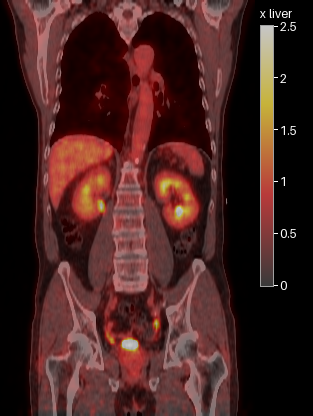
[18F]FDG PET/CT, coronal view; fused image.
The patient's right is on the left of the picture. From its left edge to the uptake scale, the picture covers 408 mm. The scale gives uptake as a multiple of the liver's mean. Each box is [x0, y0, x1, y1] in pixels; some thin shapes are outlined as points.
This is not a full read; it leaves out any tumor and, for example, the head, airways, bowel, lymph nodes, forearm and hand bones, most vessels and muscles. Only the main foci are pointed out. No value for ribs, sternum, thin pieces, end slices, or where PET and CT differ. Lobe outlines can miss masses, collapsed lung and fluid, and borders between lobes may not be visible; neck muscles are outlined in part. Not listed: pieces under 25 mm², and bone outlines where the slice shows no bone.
The plane lies in the back part of the trunk.
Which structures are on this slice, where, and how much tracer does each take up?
Right adrenal gland: [110, 160, 113, 165]. Left kidney, [153, 172, 198, 227], mean uptake 1.2 times the liver's. The right kidney is at [72, 166, 109, 221], mean uptake 1.2 times the liver's. Liver, [48, 134, 112, 212], here 1.1 times the whole liver's mean. Left lower lobe [149, 78, 211, 155]: mean uptake 0.2 times the liver's. Right lower lobe [51, 63, 129, 149]: mean uptake 0.3 times the liver's. The right middle lobe is at [59, 91, 74, 99]. Left upper lobe [133, 13, 200, 93]: mean uptake 0.2 times the liver's. Right upper lobe, [62, 13, 126, 90], mean uptake 0.2 times the liver's. The spleen is at [162, 141, 203, 174], mean uptake 0.7 times the liver's. Aorta, [132, 81, 152, 165] and [135, 47, 153, 74], mean uptake 0.8 times the liver's. The pulmonary artery is at [151, 72, 163, 87]. The right deep back muscles are at [109, 0, 116, 2]. Left gluteus medius [196, 272, 224, 349]: mean uptake 0.3 times the liver's. Right gluteus medius [40, 275, 64, 359]: mean uptake 0.3 times the liver's. Left gluteus minimus outline 192,300 194,300 196,318 200,322 206,337 209,338 211,349 205,349 202,346 202,341 194,331 190,318: mean uptake 0.4 times the liver's. Right gluteus minimus outline 67,307 72,313 71,331 67,335 63,346 51,356 52,347 62,331: mean uptake 0.3 times the liver's. Left psoas, [144, 197, 171, 284], mean uptake 0.3 times the liver's. Left iliopsoas: [167, 275, 190, 302]. The right iliopsoas is at [70, 203, 112, 309], mean uptake 0.3 times the liver's. Left ilium and acetabulum, outline 194,260 201,260 205,266 192,291 189,310 190,327 198,337 192,343 182,343 176,350 177,356 181,360 181,365 170,365 169,368 163,368 166,341 169,334 169,319 167,318 166,310 168,307 176,307 184,296 185,291 192,284, mean uptake 0.3 times the liver's. The left inferior pubic (ischiopubic) ramus is at [149, 375, 158, 390]. Right ilium and acetabulum, outline 60,263 67,263 69,266 68,281 72,293 82,303 85,310 93,313 103,368 91,368 92,353 85,343 71,343 68,340 68,335 73,331 74,322 70,303 58,271, mean uptake 0.3 times the liver's. The right inferior pubic (ischiopubic) ramus and ischium are at [108, 378, 118, 390]. Sacrum, [114, 278, 146, 290], mean uptake 0.4 times the liver's. Left clavicle at [174, 0, 183, 5]. Right clavicle: [70, 0, 80, 2]. The left femur is at [175, 338, 227, 415], mean uptake 0.2 times the liver's. Right femur, [46, 341, 92, 415], mean uptake 0.3 times the liver's. Left humerus, [204, 0, 229, 12], mean uptake 0.1 times the liver's. Right humerus [26, 0, 50, 15]: mean uptake 0.2 times the liver's. Left scapula, [201, 0, 221, 27] and [186, 0, 196, 8] and [216, 69, 220, 93], mean uptake 0.4 times the liver's. Right scapula outline 51,0 69,0 69,8 66,9 66,12 60,12 59,15 52,19 48,31 45,59 47,102 43,102 40,78 37,71 38,38 34,16 44,16 48,9 51,8: mean uptake 0.4 times the liver's. The vertebrae (parts of 10 levels) are at [124, 0, 130, 2] and [114, 3, 140, 12] and [114, 13, 140, 33] and [121, 34, 132, 43] and [124, 163, 131, 168] and [118, 172, 138, 190] and [114, 194, 143, 212] and [112, 216, 143, 234] and [114, 238, 146, 255] and [114, 260, 147, 277], mean uptake 0.4 times the liver's. The right ribs are at [110, 13, 115, 21] and [72, 16, 84, 27] and [61, 34, 67, 46] and [56, 53, 61, 62] and [56, 69, 60, 77] and [56, 84, 61, 96] and [53, 103, 58, 112] and [49, 122, 54, 133] and [45, 147, 48, 159] and [44, 172, 47, 184] and [48, 206, 50, 215]. The left ribs are at [141, 13, 148, 18] and [171, 16, 182, 21] and [188, 28, 194, 37] and [195, 47, 201, 55] and [199, 63, 203, 74] and [199, 78, 204, 90] and [202, 97, 207, 108] and [206, 119, 210, 130] and [211, 141, 214, 152] and [212, 169, 215, 180] and [209, 200, 213, 212].
On PET there is increased uptake at [163, 181, 166, 190] and [176, 206, 182, 218], in or next to the left kidney (highest among them: peak over 2.5 x liver, where the scale ends). On PET there is increased uptake at [99, 203, 102, 209], in or next to the right kidney (peak over 2.5 x liver, where the scale ends).
There is increased uptake at [122, 338, 137, 349] (peak over 2.5 x liver, where the scale ends).